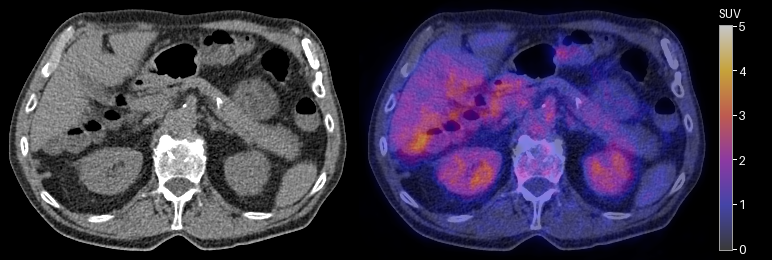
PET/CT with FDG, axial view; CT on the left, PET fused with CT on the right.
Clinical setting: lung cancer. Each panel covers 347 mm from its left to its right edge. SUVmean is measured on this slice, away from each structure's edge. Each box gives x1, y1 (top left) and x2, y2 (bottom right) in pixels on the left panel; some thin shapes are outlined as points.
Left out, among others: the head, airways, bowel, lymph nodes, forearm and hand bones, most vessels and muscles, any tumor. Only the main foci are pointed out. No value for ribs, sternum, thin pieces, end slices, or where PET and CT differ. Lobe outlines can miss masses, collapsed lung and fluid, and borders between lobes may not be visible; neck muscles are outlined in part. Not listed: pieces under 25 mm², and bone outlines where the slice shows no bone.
Abdomen.
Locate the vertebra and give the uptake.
At x1=153 y1=143 x2=204 y2=229; SUVmean 1.4.
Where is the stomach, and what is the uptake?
At x1=141 y1=42 x2=200 y2=84 and x1=233 y1=79 x2=277 y2=118; SUVmean 0.6.
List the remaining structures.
Pancreas: outline 192,77 205,79 258,124 288,130 297,140 294,153 284,155 251,136 240,135 235,125 221,116 218,110 223,100 220,96 212,101 197,87 183,87 184,82 and x1=155 y1=88 x2=177 y2=107; SUVmean 1.3
Liver: x1=30 y1=31 x2=155 y2=149; SUVmean 1.6
Right kidney: x1=79 y1=147 x2=142 y2=193; SUVmean 2.2
Left kidney: x1=224 y1=150 x2=269 y2=195; SUVmean 2.2
Left adrenal gland: x1=207 y1=116 x2=229 y2=132
Right ribs: x1=26 y1=94 x2=35 y2=110 and x1=21 y1=137 x2=26 y2=153 and x1=41 y1=191 x2=57 y2=206 and x1=89 y1=216 x2=111 y2=221
Spleen: x1=275 y1=162 x2=316 y2=206
Portal and splenic vein: x1=136 y1=96 x2=157 y2=107 and x1=209 y1=104 x2=220 y2=116
Left deep back muscles: x1=186 y1=201 x2=246 y2=236; SUVmean 0.7
Left ribs: x1=312 y1=79 x2=323 y2=96 and x1=326 y1=114 x2=332 y2=130 and x1=312 y1=173 x2=325 y2=192 and x1=246 y1=213 x2=271 y2=218
Right deep back muscles: x1=107 y1=202 x2=171 y2=235; SUVmean 0.6
Aorta: x1=167 y1=108 x2=195 y2=132; SUVmean 1.6
Gallbladder: x1=78 y1=73 x2=105 y2=99
Inferior vena cava: x1=143 y1=113 x2=157 y2=123